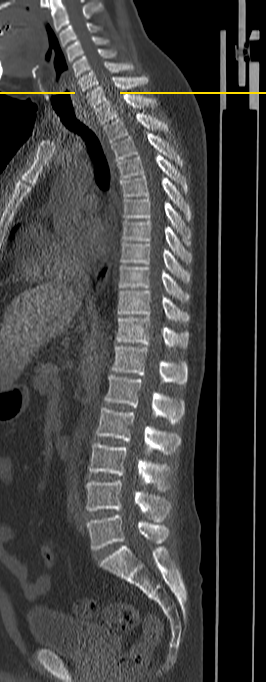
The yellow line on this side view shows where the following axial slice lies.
The line runs through the body of C7.
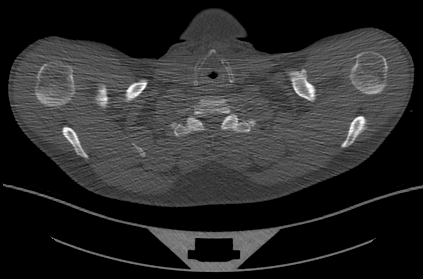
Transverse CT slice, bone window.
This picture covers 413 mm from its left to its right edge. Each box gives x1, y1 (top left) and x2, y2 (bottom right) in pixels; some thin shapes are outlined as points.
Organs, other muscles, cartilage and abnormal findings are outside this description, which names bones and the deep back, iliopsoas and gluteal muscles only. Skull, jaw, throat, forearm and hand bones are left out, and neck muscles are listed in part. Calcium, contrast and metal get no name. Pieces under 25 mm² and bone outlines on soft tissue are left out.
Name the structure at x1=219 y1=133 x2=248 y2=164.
Left paraspinal muscles (part).
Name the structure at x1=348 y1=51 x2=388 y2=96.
Left humerus.
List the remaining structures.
Right scapula: x1=72 y1=78 x2=110 y2=112 and outline 63,126 70,127 76,132 86,158 80,155 62,135 60,129
Part of T1: x1=222 y1=116 x2=249 y2=132 and x1=175 y1=118 x2=201 y2=135
Right paraspinal muscles (part): x1=179 y1=135 x2=206 y2=164
Left scapula: x1=341 y1=115 x2=369 y2=147 and x1=320 y1=86 x2=346 y2=99
Right humerus: x1=34 y1=60 x2=76 y2=108
Left clavicle: x1=287 y1=70 x2=320 y2=100
C7: x1=193 y1=98 x2=229 y2=114 and x1=192 y1=125 x2=203 y2=129
Right clavicle: x1=121 y1=80 x2=146 y2=102
Left rib 1: x1=248 y1=119 x2=255 y2=125